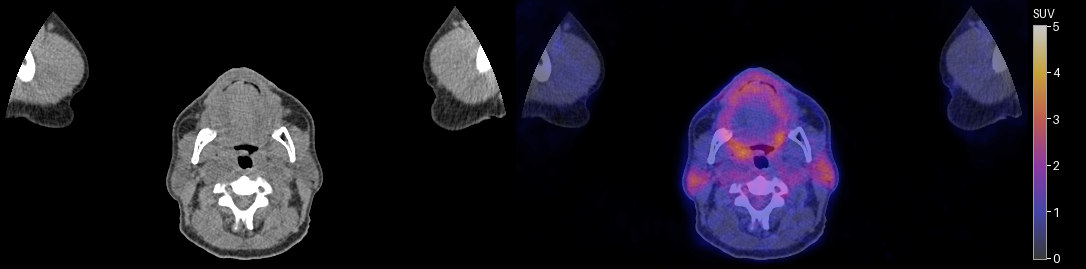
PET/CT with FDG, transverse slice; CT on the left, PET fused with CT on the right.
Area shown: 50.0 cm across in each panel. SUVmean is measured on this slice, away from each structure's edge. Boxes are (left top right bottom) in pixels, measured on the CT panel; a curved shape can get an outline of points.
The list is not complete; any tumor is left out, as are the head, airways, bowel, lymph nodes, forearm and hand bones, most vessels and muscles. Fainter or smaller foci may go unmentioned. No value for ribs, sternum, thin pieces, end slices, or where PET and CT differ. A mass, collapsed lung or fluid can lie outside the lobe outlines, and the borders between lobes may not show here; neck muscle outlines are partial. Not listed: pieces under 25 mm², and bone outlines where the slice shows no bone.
Level of the upper cervical spine.
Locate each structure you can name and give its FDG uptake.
Outlined structures:
Left humerus: (476 52 489 73)
Right humerus: (18 55 34 81); mean SUV 0.4
Cervical vertebra: outline 241,176 251,181 260,178 270,185 270,192 263,194 267,203 258,206 251,214 251,229 240,218 237,223 234,210 221,204 223,196 230,196 234,206 245,211 252,206 258,193 264,192 260,184 251,193 235,192 232,182 and (214 184 223 192); mean SUV 1.7